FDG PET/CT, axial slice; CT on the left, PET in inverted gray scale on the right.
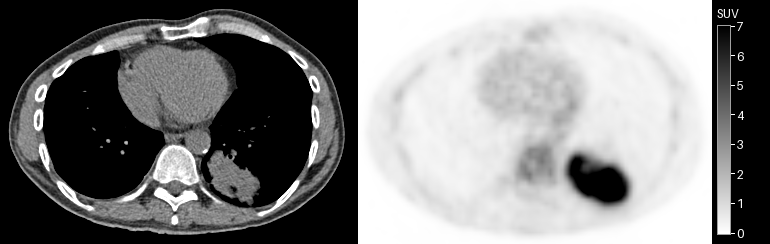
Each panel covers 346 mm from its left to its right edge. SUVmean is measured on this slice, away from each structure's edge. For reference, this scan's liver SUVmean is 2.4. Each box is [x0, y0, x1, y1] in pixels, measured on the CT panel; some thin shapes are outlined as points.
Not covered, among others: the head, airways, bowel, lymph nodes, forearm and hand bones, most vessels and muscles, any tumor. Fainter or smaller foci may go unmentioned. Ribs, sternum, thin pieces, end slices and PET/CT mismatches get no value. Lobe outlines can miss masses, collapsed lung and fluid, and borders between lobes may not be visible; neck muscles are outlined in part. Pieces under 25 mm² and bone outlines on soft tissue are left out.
The slice passes through the chest.
[{"structure": "left lower lobe", "location": "[202, 93, 311, 201]", "uptake": "SUVmean 0.5, well below the liver"}, {"structure": "right lower lobe", "location": "[44, 67, 163, 197]", "uptake": "SUVmean 0.4, well below the liver"}, {"structure": "right middle lobe", "location": "outline 115,50 118,55 115,83 115,70 107,66 99,66 97,72 71,66 84,58"}, {"structure": "left upper lobe", "location": "[204, 33, 311, 111]", "uptake": "SUVmean 0.3, well below the liver"}, {"structure": "myocardium", "location": "outline 199,47 217,50 226,60 232,75 231,99 214,117 204,120 195,118 211,109 225,88 224,72 214,57 199,54 189,63 172,92 172,106 164,96 165,87 179,61 190,50", "uptake": "SUVmean 1.4, below the liver"}, {"structure": "left atrium", "location": "[172, 107, 195, 120]"}, {"structure": "right atrium", "location": "[116, 72, 161, 123]", "uptake": "SUVmean 1.5, below the liver"}, {"structure": "left ventricle", "location": "[172, 55, 224, 116]", "uptake": "SUVmean 1.6, below the liver"}, {"structure": "right ventricle", "location": "[132, 46, 191, 92]", "uptake": "SUVmean 1.5, below the liver"}, {"structure": "aorta", "location": "[185, 129, 211, 154]", "uptake": "SUVmean 1.8, below the liver"}, {"structure": "inferior vena cava", "location": "[147, 118, 158, 125]"}, {"structure": "left deep back muscles", "location": "[181, 203, 229, 223]", "uptake": "SUVmean 0.8"}, {"structure": "right deep back muscles", "location": "[124, 200, 169, 220]", "uptake": "SUVmean 0.7"}, {"structure": "sternum", "location": "[163, 21, 202, 39]"}, {"structure": "vertebrae (parts of three levels)", "location": "[153, 144, 198, 183] and outline 156,190 164,194 166,192 175,198 190,194 195,194 197,197 185,200 177,208 173,209 166,200 156,196 and [184, 190, 191, 193] and [172, 217, 177, 223]", "uptake": "SUVmean 3.0"}, {"structure": "right ribs", "location": "[95, 47, 103, 51] and [53, 60, 70, 76] and [36, 84, 46, 100] and [35, 109, 41, 129] and [39, 144, 47, 169] and [58, 181, 90, 209] and [121, 185, 145, 200]"}, {"structure": "left ribs", "location": "[262, 37, 268, 40] and [289, 52, 306, 68] and [310, 77, 318, 91] and [312, 106, 318, 126] and [309, 140, 317, 165] and [259, 180, 298, 214]"}]
Increased uptake in the chest, left of the midline, next to the left lower lobe covers [207, 152, 271, 206] (peak above SUV 7, the top of the scale).